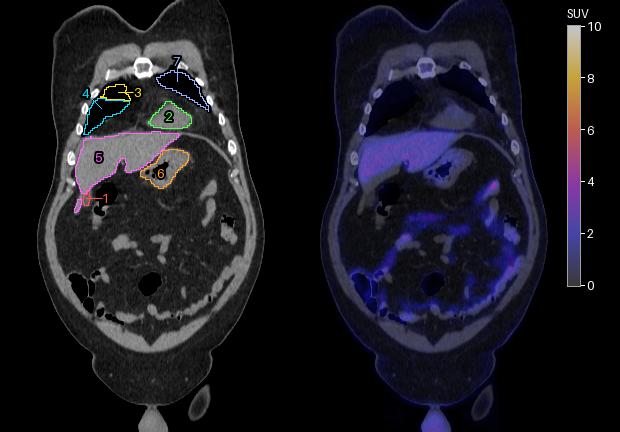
[18F]FDG PET/CT, coronal view; left: CT; right: fused PET/CT.
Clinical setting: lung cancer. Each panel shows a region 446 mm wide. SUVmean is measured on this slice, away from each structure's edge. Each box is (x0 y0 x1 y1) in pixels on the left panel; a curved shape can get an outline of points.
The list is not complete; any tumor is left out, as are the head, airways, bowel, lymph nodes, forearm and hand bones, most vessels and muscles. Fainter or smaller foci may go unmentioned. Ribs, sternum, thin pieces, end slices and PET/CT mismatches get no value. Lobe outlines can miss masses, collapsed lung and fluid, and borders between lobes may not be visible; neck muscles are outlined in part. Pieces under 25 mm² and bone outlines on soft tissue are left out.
The plane lies in the front part of the trunk.
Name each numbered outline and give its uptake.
1: gallbladder
2: right ventricle, mean SUV 0.7, well below the liver
3: upper lobe of the right lung
4: middle lobe of the right lung, mean SUV 0.3, well below the liver
5: liver, mean SUV 2.1
6: stomach with its contents, mean SUV 1.2, below the liver
7: upper lobe of the left lung, mean SUV 0.4, well below the liver
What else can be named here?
Sternum: (133 58 152 78)
Right ribs: (105 72 109 79) and (90 89 98 99) and (81 105 87 114) and (76 124 81 134) and (67 152 72 163)
Left ribs: (178 63 186 69) and (195 79 202 86) and (206 96 211 106) and (219 114 224 125) and (228 140 235 153)